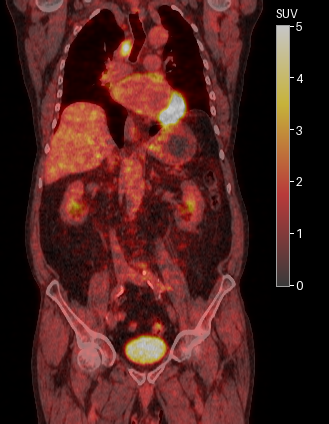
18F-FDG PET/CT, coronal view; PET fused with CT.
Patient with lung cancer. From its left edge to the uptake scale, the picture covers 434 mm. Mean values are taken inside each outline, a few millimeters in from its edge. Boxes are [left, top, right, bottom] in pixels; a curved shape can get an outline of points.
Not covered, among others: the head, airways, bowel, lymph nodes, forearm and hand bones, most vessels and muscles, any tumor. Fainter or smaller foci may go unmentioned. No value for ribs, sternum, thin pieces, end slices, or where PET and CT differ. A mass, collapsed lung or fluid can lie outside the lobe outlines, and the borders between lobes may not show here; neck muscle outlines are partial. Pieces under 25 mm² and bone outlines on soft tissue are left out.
The plane lies in the middle of the trunk.
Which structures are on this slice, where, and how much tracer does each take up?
[{"structure": "left adrenal gland", "location": "[149, 167, 158, 179]"}, {"structure": "urinary bladder", "location": "[125, 338, 164, 365]", "uptake": "peak above SUV 5, the top of the scale"}, {"structure": "left kidney", "location": "[173, 182, 203, 230]", "uptake": "SUVmean 1.5"}, {"structure": "right kidney", "location": "[59, 180, 86, 224]", "uptake": "SUVmean 1.6"}, {"structure": "liver", "location": "[44, 109, 114, 185]", "uptake": "SUVmean 2.2"}, {"structure": "left lower lobe", "location": "[150, 126, 160, 134]"}, {"structure": "right lower lobe", "location": "outline 90,90 107,92 109,98 124,109 125,117 121,145 114,142 110,134 106,111 95,102 75,100 67,104 60,112 63,99 71,98", "uptake": "SUVmean 0.5"}, {"structure": "right middle lobe", "location": "[62, 79, 106, 100]", "uptake": "SUVmean 0.4"}, {"structure": "left upper lobe", "location": "[159, 6, 209, 113]", "uptake": "SUVmean 0.5"}, {"structure": "right upper lobe", "location": "[63, 9, 122, 82]", "uptake": "SUVmean 0.3"}, {"structure": "pancreas", "location": "[170, 171, 185, 177]"}, {"structure": "stomach", "location": "[146, 122, 195, 164]", "uptake": "SUVmean 1.3"}, {"structure": "left thyroid lobe", "location": "[139, 8, 144, 20]"}, {"structure": "myocardium", "location": "[159, 96, 178, 117]", "uptake": "above SUV 5, the top of the scale"}, {"structure": "left atrium", "location": "[114, 77, 168, 113]", "uptake": "SUVmean 1.9"}, {"structure": "left ventricle", "location": "[162, 101, 167, 108]"}, {"structure": "aorta", "location": "[125, 158, 142, 219] and [148, 28, 167, 44]", "uptake": "SUVmean 1.8"}, {"structure": "left iliac artery", "location": "[142, 268, 164, 292]", "uptake": "SUVmean 1.8"}, {"structure": "right iliac artery", "location": "[110, 281, 123, 299] and [106, 311, 111, 322]"}, {"structure": "left iliac vein", "location": "[125, 266, 144, 284] and [166, 304, 175, 322]", "uptake": "SUVmean 1.7"}, {"structure": "right common iliac vein", "location": "[115, 266, 125, 280]", "uptake": "SUVmean 1.2"}, {"structure": "right iliac vein", "location": "[109, 315, 116, 329]"}, {"structure": "inferior vena cava", "location": "[110, 229, 125, 265] and [108, 156, 113, 166]"}, {"structure": "pulmonary artery", "location": "[104, 64, 130, 80] and [143, 54, 158, 70]", "uptake": "SUVmean 1.6"}, {"structure": "left gluteus medius", "location": "[229, 296, 238, 327]", "uptake": "SUVmean 1.4"}, {"structure": "right gluteus medius", "location": "[40, 308, 55, 352]", "uptake": "SUVmean 1.1"}, {"structure": "left gluteus minimus", "location": "[215, 298, 231, 339]", "uptake": "SUVmean 1.0"}, {"structure": "right gluteus minimus", "location": "[53, 304, 69, 350]", "uptake": "SUVmean 1.1"}, {"structure": "left iliopsoas", "location": "outline 157,244 161,244 172,264 177,266 181,272 186,290 192,300 199,296 205,298 219,278 217,294 194,324 189,327 180,325 178,313 173,307 173,302 167,292 161,273 161,266 159,265 159,257 157,256 and [199, 349, 217, 384]", "uptake": "SUVmean 1.1"}, {"structure": "right iliopsoas", "location": "[63, 274, 108, 331] and [73, 375, 88, 397]", "uptake": "SUVmean 1.1"}, {"structure": "left hip bone", "location": "outline 225,274 228,274 235,284 221,296 217,309 210,319 207,335 203,339 196,341 189,357 185,357 180,361 169,359 158,373 153,384 150,384 147,380 148,371 154,370 167,359 173,341 181,330 192,330 195,327 204,311 208,309 208,306 218,294 222,276", "uptake": "SUVmean 1.1"}, {"structure": "right ilium and acetabulum", "location": "outline 52,280 57,281 59,292 69,309 91,330 102,334 109,340 116,353 116,361 114,363 104,365 100,359 99,363 98,356 94,352 79,348 76,334 67,317 63,314 58,304 51,299 51,296 46,294 46,289", "uptake": "SUVmean 1.1"}, {"structure": "right hip bone", "location": "[128, 368, 144, 385]", "uptake": "SUVmean 1.1"}, {"structure": "right clavicle", "location": "[84, 0, 90, 1]"}, {"structure": "left femur", "location": "[192, 345, 201, 357]"}, {"structure": "right femur", "location": "[77, 347, 99, 370]", "uptake": "SUVmean 1.0"}, {"structure": "left humerus", "location": "[207, 0, 230, 10]", "uptake": "SUVmean 0.5"}, {"structure": "right humerus", "location": "[35, 0, 62, 12]", "uptake": "SUVmean 0.4"}, {"structure": "right ribs", "location": "[89, 9, 98, 18] and [73, 26, 81, 35] and [65, 45, 69, 52] and [60, 60, 64, 70] and [58, 75, 62, 83] and [57, 88, 61, 97] and [55, 103, 59, 112] and [51, 118, 55, 128] and [45, 144, 48, 153] and [38, 178, 41, 187]"}, {"structure": "left ribs", "location": "[172, 6, 182, 16] and [192, 24, 196, 31] and [197, 39, 202, 50] and [203, 60, 207, 68] and [205, 75, 209, 83] and [209, 92, 214, 100] and [210, 105, 214, 115] and [214, 126, 218, 134] and [219, 150, 223, 158] and [226, 184, 229, 192]"}]
Focal uptake in the chest, near the midline, next to the right upper lobe, at [121, 41, 130, 55]: peak above SUV 5, the top of the scale.